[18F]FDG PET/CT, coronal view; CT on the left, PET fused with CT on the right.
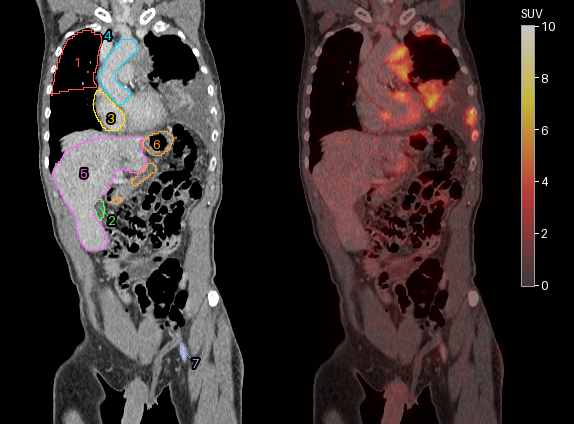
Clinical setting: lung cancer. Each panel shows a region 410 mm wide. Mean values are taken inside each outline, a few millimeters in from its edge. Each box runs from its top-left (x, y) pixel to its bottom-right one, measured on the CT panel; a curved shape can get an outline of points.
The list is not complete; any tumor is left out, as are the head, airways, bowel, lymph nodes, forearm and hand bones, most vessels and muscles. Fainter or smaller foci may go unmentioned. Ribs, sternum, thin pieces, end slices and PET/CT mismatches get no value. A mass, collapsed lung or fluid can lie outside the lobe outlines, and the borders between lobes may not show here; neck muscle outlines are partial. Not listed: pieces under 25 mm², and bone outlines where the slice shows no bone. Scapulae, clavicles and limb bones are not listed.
The plane lies in the middle of the trunk.
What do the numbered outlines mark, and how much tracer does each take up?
1: right upper lobe, SUVmean 0.3, well below the liver
2: gallbladder
3: right atrium, SUVmean 1.0, below the liver
4: aorta, SUVmean 1.1, below the liver
5: liver, SUVmean 1.4
6: stomach, SUVmean 1.5, similar to the liver
7: left iliac or femoral artery
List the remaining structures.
Right lower lobe: outline (69, 118) (79, 118) (83, 125) (89, 128) (73, 130) (59, 137) (56, 141) (59, 148) (59, 158) (54, 161) (50, 170) (50, 129); SUVmean 0.3, well below the liver
Right middle lobe: (49, 88) to (100, 130); SUVmean 0.3, well below the liver
Left upper lobe: (144, 32) to (197, 87); SUVmean 0.5, well below the liver
Myocardium: outline (138, 90) (153, 90) (162, 99) (165, 115) (157, 127) (149, 128) (148, 130) (135, 130) (129, 127) (125, 111) (137, 124) (150, 124) (158, 113) (154, 99) (146, 95) (135, 95); SUVmean 2.2, above the liver
Left ventricle: (124, 96) to (157, 123); SUVmean 2.2, above the liver
Right ventricle: (121, 124) to (124, 128)
Portal and splenic vein: (113, 171) to (122, 181)
Pulmonary artery: (116, 64) to (132, 82); SUVmean 1.2, similar to the liver
Left iliopsoas: (191, 308) to (204, 354); SUVmean 0.6
Left hip bone: (208, 289) to (218, 307); SUVmean 0.9
Right ribs: (85, 24) to (99, 31) and (65, 32) to (73, 37) and (55, 49) to (61, 55) and (51, 66) to (56, 72) and (46, 86) to (51, 93) and (45, 109) to (49, 117) and (44, 133) to (48, 140) and (44, 158) to (47, 166)
Left ribs: (154, 23) to (165, 31) and (177, 32) to (183, 38) and (193, 49) to (197, 55) and (201, 68) to (206, 72) and (208, 86) to (211, 95) and (210, 109) to (215, 115) and (212, 131) to (216, 140) and (210, 158) to (215, 170)
There is a focus of increased uptake in the chest, left of the midline, next to the left upper lobe (peak SUV 6.8 in this picture), at (157, 81) to (182, 112). Increased uptake in the chest, left of the midline, next to the left upper lobe and the aorta covers (129, 43) to (151, 82) (peak SUV 6.7 in this picture). Focal uptake in the chest, left of the midline, at (204, 109) to (215, 127): peak SUV 6.2 in this picture. Focal uptake at the edge of a left rib, at (211, 131) to (217, 136): peak SUV 4.7 in this picture. Focal uptake in the chest, left of the midline, next to the left upper lobe and a left rib, at (157, 30) to (171, 37): peak SUV 4.1 in this picture.